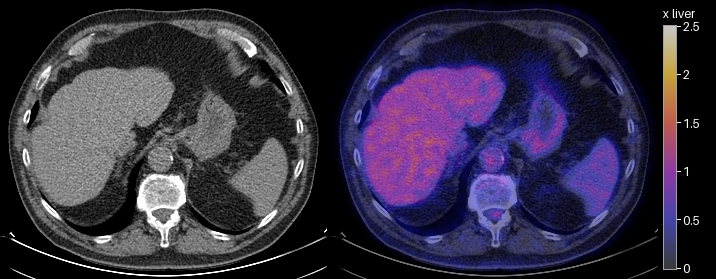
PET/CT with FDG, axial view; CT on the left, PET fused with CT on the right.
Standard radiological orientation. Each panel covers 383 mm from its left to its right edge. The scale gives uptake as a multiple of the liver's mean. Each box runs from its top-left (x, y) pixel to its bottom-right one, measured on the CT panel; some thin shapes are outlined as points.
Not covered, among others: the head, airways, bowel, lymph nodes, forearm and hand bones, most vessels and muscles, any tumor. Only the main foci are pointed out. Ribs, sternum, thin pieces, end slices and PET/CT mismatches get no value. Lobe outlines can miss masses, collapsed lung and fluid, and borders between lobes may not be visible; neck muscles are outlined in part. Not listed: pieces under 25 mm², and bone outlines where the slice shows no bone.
Lower chest and upper abdomen.
Outlined structures:
- Right adrenal gland: (116, 157) to (124, 175)
- Liver: (30, 66) to (174, 205); here 1.0 times the whole liver's mean
- Left lower lobe: (194, 212) to (221, 230) and (273, 79) to (283, 88)
- Right lower lobe: outline (139, 164) (133, 184) (133, 211) (124, 227) (103, 234) (84, 233) (72, 227) (71, 225) (94, 228) (114, 217) (129, 198) (131, 176) and (30, 103) to (37, 119)
- Left upper lobe: (262, 62) to (271, 72)
- Spleen: (230, 138) to (287, 215); mean uptake 0.7 times the liver's
- Stomach: (176, 91) to (235, 159); mean uptake 0.6 times the liver's
- Aorta: (148, 146) to (173, 170); mean uptake 0.8 times the liver's
- Inferior vena cava: (116, 134) to (135, 155); mean uptake 0.7 times the liver's
- Left deep back muscles: (171, 225) to (219, 252); mean uptake 0.2 times the liver's
- Right deep back muscles: (107, 227) to (157, 253); mean uptake 0.3 times the liver's
- Vertebrae (parts of two levels): outline (152, 175) (177, 177) (182, 185) (184, 199) (176, 209) (168, 206) (179, 202) (180, 189) (175, 185) (163, 188) (166, 183) (164, 180) (158, 177) (150, 179) (144, 189) (157, 195) (148, 196) (147, 192) (142, 202) (143, 206) (155, 207) (150, 212) (154, 220) (149, 222) (147, 212) (138, 206) (138, 198) (143, 182) and (171, 211) to (178, 219) and (151, 220) to (175, 246)
- Right ribs: (37, 74) to (47, 87) and (24, 110) to (29, 123) and (23, 149) to (29, 165) and (42, 200) to (59, 219) and (94, 236) to (111, 242)
- Left ribs: (280, 77) to (291, 94) and (297, 119) to (302, 132) and (295, 160) to (303, 176) and (259, 210) to (276, 227) and (210, 231) to (229, 239)